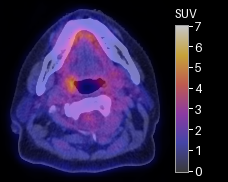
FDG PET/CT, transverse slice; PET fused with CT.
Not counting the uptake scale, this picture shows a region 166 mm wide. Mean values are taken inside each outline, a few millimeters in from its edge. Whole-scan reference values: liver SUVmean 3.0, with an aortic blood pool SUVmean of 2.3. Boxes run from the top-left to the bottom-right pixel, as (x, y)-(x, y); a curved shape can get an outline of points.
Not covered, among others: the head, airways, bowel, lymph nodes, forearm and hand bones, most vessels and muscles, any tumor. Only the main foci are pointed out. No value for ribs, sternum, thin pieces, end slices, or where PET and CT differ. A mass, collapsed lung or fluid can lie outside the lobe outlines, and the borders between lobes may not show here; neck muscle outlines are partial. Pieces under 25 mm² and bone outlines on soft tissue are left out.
Level of the upper cervical spine.
| Structure | Location | Uptake |
|---|---|---|
| cervical vertebrae (parts of two levels) | (71, 95)-(110, 117) and (65, 104)-(68, 115) and (49, 106)-(55, 111) | SUVmean 2.0 |
A focus of increased uptake lies at the level of the upper neck, right of the midline, in front of the spine, at (68, 78)-(74, 90); peak SUV 5.1 in this picture.